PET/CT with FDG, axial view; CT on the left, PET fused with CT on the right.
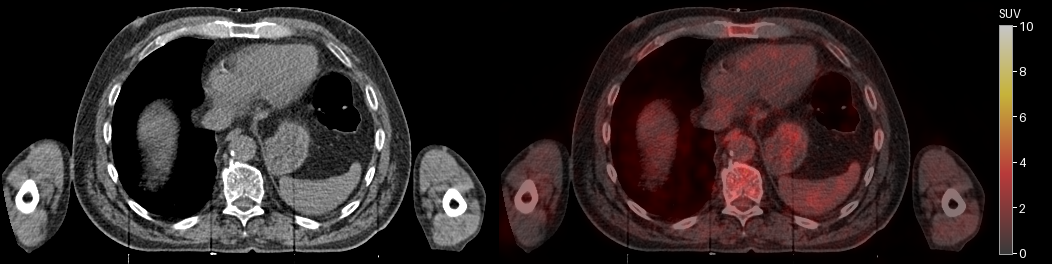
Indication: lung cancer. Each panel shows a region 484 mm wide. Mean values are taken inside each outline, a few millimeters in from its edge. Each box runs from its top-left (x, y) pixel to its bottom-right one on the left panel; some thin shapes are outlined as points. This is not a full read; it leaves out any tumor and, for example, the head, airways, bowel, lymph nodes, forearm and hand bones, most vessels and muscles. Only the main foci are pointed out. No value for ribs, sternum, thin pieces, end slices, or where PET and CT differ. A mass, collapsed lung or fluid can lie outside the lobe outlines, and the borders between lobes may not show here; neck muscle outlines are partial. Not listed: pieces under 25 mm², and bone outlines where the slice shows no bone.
Level of the lung bases and upper abdomen.
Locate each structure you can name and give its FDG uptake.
Structures:
- Liver: (141, 111) to (168, 139)
- Lower lobe of the right lung: (112, 107) to (216, 218); mean SUV 0.8
- Middle lobe of the right lung: (114, 39) to (211, 112); mean SUV 0.3
- Spleen: (278, 164) to (360, 213); mean SUV 1.7
- Stomach with its contents: (264, 122) to (308, 173); mean SUV 1.8
- Heart muscle: (261, 45) to (317, 106); mean SUV 0.9
- Right atrium: (203, 71) to (237, 115); mean SUV 1.1
- Left ventricle: (291, 54) to (310, 73)
- Right ventricle: (221, 43) to (296, 107); mean SUV 1.1
- Aorta: (229, 134) to (256, 161); mean SUV 1.4
- IVC: (201, 110) to (230, 130); mean SUV 1.1
- Left paraspinal muscles: (249, 217) to (296, 241); mean SUV 0.8
- Right paraspinal muscles: (191, 217) to (239, 240); mean SUV 1.1
- Left humerus: (443, 188) to (465, 216); mean SUV 0.6
- Right humerus: (16, 179) to (38, 213); mean SUV 1.3
- Sternum: (228, 23) to (261, 37)
- Vertebra: (223, 160) to (263, 224); mean SUV 2.7
- Right ribs: (141, 42) to (155, 56) and (109, 85) to (119, 104) and (104, 124) to (111, 143) and (109, 165) to (117, 183) and (129, 202) to (153, 219) and (175, 216) to (199, 227)
- Left ribs: (329, 45) to (350, 66) and (366, 87) to (376, 109) and (375, 130) to (384, 150) and (366, 168) to (373, 186) and (340, 202) to (357, 218) and (295, 216) to (317, 227)